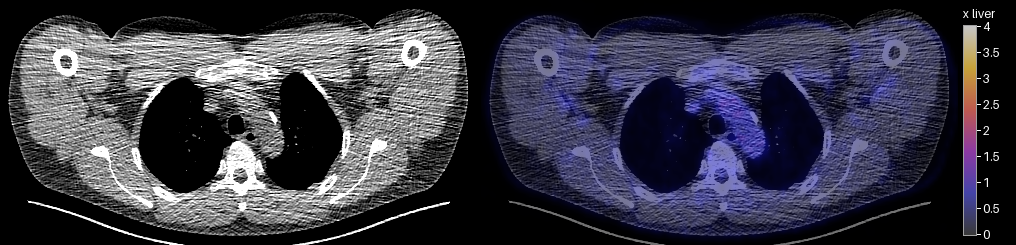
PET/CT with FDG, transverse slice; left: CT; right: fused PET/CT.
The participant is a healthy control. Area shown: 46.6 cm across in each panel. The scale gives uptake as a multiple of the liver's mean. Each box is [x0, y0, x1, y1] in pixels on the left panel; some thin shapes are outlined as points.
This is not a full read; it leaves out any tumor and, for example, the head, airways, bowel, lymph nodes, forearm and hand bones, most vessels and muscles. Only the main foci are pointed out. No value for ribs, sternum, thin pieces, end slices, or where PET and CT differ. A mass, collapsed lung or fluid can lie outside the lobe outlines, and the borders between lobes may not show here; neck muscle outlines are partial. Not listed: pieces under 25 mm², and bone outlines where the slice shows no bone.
The slice passes through the chest.
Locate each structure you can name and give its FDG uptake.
Outlined structures:
Left lower lobe: [267, 164, 314, 189]
Left upper lobe: [265, 77, 340, 180]; mean uptake 0.2 times the liver's
Right upper lobe: [141, 80, 231, 191]; mean uptake 0.2 times the liver's
Aorta: [258, 115, 280, 148]
Left deep back muscles: [247, 190, 276, 214]; mean uptake 0.5 times the liver's
Right deep back muscles: [204, 190, 237, 214]; mean uptake 0.5 times the liver's
Left humerus: [401, 38, 426, 66]; mean uptake 0.3 times the liver's
Right humerus: [53, 47, 77, 76]; mean uptake 0.3 times the liver's
Left scapula: outline 375,139 384,141 386,146 371,156 365,176 347,194 330,202 334,196 348,190 362,176 368,163 372,142
Right scapula: outline 101,145 107,149 110,167 116,179 133,194 148,200 152,204 151,206 125,191 115,180 107,160 92,153 91,150 95,146
Sternum: [205, 58, 268, 81]
Vertebrae (parts of two levels): [231, 142, 240, 148] and [211, 150, 265, 194] and [240, 201, 245, 209]
Right ribs: [144, 84, 162, 108] and [132, 149, 142, 169] and [218, 161, 225, 173] and [154, 187, 182, 200]
Left ribs: [304, 70, 325, 94] and [341, 132, 348, 157] and [256, 162, 262, 172] and [318, 176, 334, 194]